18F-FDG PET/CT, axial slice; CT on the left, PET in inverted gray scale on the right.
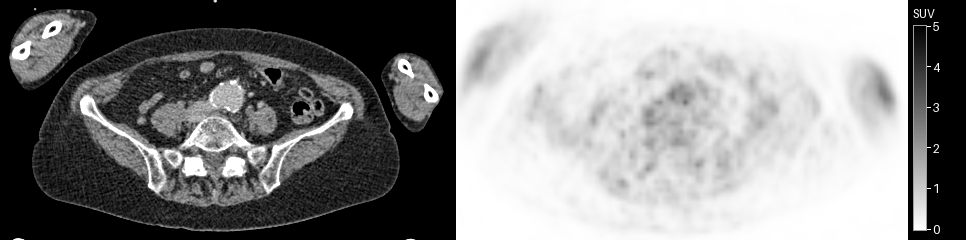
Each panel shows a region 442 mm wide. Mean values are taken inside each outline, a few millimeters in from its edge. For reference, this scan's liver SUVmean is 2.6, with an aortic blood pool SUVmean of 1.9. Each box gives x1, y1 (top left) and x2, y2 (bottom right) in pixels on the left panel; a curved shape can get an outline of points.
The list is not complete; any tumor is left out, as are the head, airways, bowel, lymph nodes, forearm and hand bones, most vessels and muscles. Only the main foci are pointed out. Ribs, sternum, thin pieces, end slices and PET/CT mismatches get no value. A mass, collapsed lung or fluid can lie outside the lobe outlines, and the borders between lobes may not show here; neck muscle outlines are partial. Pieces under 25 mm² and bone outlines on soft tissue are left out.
Pelvis.
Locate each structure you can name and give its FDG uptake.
Aorta: x1=222 y1=86 x2=241 y2=97. Left common iliac artery at x1=224 y1=92 x2=241 y2=112. The right common iliac artery is at x1=209 y1=89 x2=224 y2=108. Left common iliac vein at x1=210 y1=110 x2=218 y2=114. Right common iliac vein x1=185 y1=103 x2=206 y2=122: mean SUV 1.9, below the liver. The left paraspinal muscles are at x1=221 y1=180 x2=260 y2=203, mean SUV 0.6. The right paraspinal muscles are at x1=167 y1=176 x2=209 y2=205, mean SUV 0.6. Left gluteus medius x1=282 y1=123 x2=346 y2=177: mean SUV 0.6. Right gluteus medius, outline 87,118 131,144 141,156 146,174 142,177 108,154 85,129, mean SUV 0.7. Left psoas muscle x1=247 y1=107 x2=275 y2=132: mean SUV 0.8. The left iliacus muscle is at x1=275 y1=129 x2=303 y2=143. The right psoas muscle is at x1=152 y1=104 x2=184 y2=134, mean SUV 0.7. The right iliacus muscle is at x1=116 y1=124 x2=149 y2=143. The left iliac bone is at outline 344,103 352,106 348,119 339,120 320,134 295,143 281,160 278,185 269,192 265,191 259,175 272,157 273,146 280,146 328,123, mean SUV 0.9. The right iliac bone is at outline 85,93 91,95 95,108 108,123 157,152 164,173 160,191 153,191 149,186 149,169 142,153 126,137 82,112 79,101, mean SUV 0.8. The sacrum is at x1=164 y1=149 x2=192 y2=166 and x1=247 y1=146 x2=264 y2=165 and x1=238 y1=158 x2=244 y2=163. Vertebra x1=181 y1=116 x2=249 y2=151 and x1=189 y1=163 x2=204 y2=175 and x1=224 y1=164 x2=240 y2=175: mean SUV 1.4.